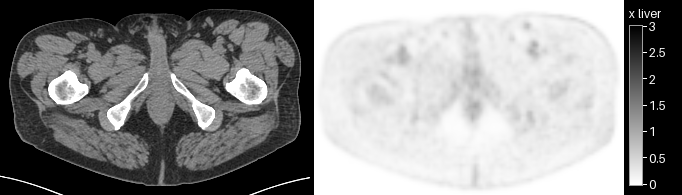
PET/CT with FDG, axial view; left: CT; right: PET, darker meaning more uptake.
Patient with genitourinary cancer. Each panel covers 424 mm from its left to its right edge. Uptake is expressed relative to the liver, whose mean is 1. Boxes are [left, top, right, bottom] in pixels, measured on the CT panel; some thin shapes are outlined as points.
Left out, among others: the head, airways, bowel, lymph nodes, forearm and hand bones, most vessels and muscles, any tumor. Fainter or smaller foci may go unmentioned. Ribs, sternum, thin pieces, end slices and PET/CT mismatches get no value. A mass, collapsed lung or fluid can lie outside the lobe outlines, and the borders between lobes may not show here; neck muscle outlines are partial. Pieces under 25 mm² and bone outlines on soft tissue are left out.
Pelvic level.
The left gluteus maximus is at [179, 113, 274, 167], about 0.2 x liver. The right gluteus maximus is at [47, 114, 144, 166], about 0.2 x liver. Left ischiopubic ramus and ischium outline 171,74 196,100 214,110 214,118 206,129 201,128 194,110 176,90: about 0.4 x liver. Right ischiopubic ramus and ischium, outline 144,74 147,74 146,86 131,100 123,123 115,129 108,119 108,110 123,101 135,89, about 0.4 x liver. Left femur [226, 68, 267, 104]: about 0.4 x liver. Right femur [48, 70, 87, 104]: about 0.4 x liver.